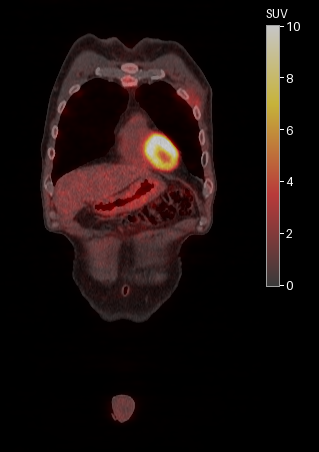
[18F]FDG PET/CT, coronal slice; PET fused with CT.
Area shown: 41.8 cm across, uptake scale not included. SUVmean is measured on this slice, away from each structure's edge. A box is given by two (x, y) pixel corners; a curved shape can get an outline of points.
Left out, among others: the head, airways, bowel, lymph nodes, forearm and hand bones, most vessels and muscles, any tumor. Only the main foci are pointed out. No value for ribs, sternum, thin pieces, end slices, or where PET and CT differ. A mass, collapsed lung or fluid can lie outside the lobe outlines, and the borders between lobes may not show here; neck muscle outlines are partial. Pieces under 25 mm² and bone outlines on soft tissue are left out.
The plane lies in the front part of the trunk.
[{"structure": "liver", "location": "(54, 165)-(151, 220)", "uptake": "SUVmean 1.9"}, {"structure": "right lower lobe", "location": "(52, 173)-(61, 183)"}, {"structure": "right middle lobe", "location": "(53, 113)-(118, 173)", "uptake": "SUVmean 0.3, well below the liver"}, {"structure": "left upper lobe", "location": "(135, 83)-(202, 175)", "uptake": "SUVmean 0.4, well below the liver"}, {"structure": "right upper lobe", "location": "(60, 81)-(126, 119)", "uptake": "SUVmean 0.4, well below the liver"}, {"structure": "stomach", "location": "(93, 174)-(164, 215)", "uptake": "SUVmean 2.6, above the liver"}, {"structure": "myocardium", "location": "(147, 131)-(179, 170)", "uptake": "SUVmean 9.5, well above the liver"}, {"structure": "left ventricle", "location": "(154, 139)-(174, 168)", "uptake": "SUVmean 6.9, well above the liver"}, {"structure": "right ventricle", "location": "(116, 113)-(155, 168)", "uptake": "SUVmean 1.8, similar to the liver"}, {"structure": "sternum", "location": "(119, 62)-(138, 85)"}, {"structure": "right ribs", "location": "(70, 86)-(79, 93) and (57, 101)-(65, 113) and (52, 128)-(58, 138) and (48, 148)-(54, 158) and (45, 176)-(49, 183)"}, {"structure": "left ribs", "location": "(177, 90)-(187, 98) and (193, 107)-(199, 119) and (198, 131)-(203, 145) and (200, 152)-(207, 166) and (204, 178)-(211, 190)"}]
A focus of increased uptake lies in the chest, left of the midline, at (188, 98)-(197, 104); peak SUV 2.9 in this picture.